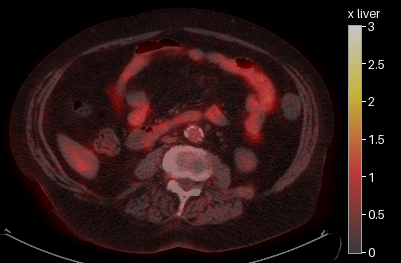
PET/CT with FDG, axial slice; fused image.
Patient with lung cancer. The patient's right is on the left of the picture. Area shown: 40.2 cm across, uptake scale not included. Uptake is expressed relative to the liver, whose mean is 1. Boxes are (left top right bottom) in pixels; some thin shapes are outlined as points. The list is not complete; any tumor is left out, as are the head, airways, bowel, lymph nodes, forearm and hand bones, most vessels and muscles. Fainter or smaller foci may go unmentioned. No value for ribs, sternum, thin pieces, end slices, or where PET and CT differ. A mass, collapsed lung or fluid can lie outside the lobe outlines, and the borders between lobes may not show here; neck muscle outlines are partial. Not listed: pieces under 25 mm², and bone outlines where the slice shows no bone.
Abdomen.
Outlined structures:
- Left kidney: (234 147 257 172)
- Liver: (57 133 98 178)
- Aorta: (185 125 202 142); mean uptake 0.7 times the liver's
- Inferior vena cava: (162 136 175 142)
- Left deep back muscles: (186 199 238 225); mean uptake 0.3 times the liver's
- Right deep back muscles: (128 190 176 222); mean uptake 0.2 times the liver's
- Left psoas: (213 158 229 188); mean uptake 0.3 times the liver's
- Right psoas: (135 149 161 178); mean uptake 0.3 times the liver's
- Vertebrae (parts of two levels): (163 146 205 174) and (178 170 210 180) and (166 180 174 188) and outline 174,186 179,187 185,192 191,190 199,191 197,195 189,195 187,197 179,215 177,213 181,200 179,195 172,190